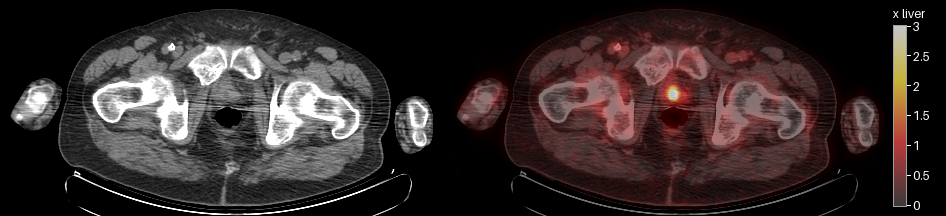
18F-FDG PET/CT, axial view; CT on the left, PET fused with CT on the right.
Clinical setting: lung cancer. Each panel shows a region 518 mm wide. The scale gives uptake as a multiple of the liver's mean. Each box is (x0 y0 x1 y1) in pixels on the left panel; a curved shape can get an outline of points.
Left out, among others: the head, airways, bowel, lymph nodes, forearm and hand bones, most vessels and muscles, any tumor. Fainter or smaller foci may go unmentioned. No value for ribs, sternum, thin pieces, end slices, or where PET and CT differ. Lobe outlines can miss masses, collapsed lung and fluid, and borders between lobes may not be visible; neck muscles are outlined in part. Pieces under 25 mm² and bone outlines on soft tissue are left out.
The slice passes through the pelvis.
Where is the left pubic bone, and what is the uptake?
At (230 47 261 78); mean uptake 0.5 times the liver's.
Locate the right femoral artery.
At (163 44 173 52).
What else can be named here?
Left femoral artery: (292 51 300 60)
Left gluteus maximus: (244 139 361 181); mean uptake 0.2 times the liver's
Left femoral vein: (279 52 291 63)
Right femur: (93 75 174 122); mean uptake 0.3 times the liver's
Left femur: (282 80 359 138); mean uptake 0.2 times the liver's
Right femoral vein: (173 47 181 55)
Right pubic bone: (189 46 226 85); mean uptake 0.4 times the liver's
Left iliopsoas: (305 62 334 91); mean uptake 0.3 times the liver's
Right gluteus maximus: (92 125 203 180); mean uptake 0.2 times the liver's
Right ischium: (157 101 187 139); mean uptake 0.5 times the liver's
Right iliopsoas: (131 53 157 73); mean uptake 0.3 times the liver's
Left acetabulum and ischium: (266 86 302 145); mean uptake 0.4 times the liver's
Further areas of uptake in the abdomen or pelvis: (222 87 231 99); peak over 3 x liver, where the scale ends.